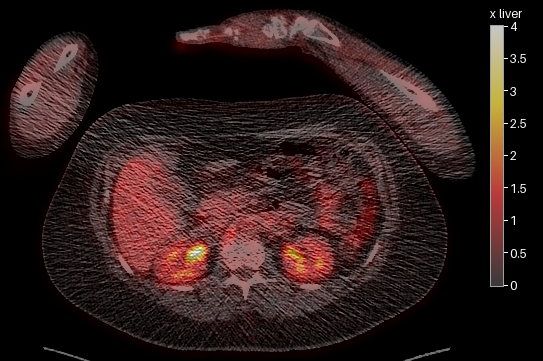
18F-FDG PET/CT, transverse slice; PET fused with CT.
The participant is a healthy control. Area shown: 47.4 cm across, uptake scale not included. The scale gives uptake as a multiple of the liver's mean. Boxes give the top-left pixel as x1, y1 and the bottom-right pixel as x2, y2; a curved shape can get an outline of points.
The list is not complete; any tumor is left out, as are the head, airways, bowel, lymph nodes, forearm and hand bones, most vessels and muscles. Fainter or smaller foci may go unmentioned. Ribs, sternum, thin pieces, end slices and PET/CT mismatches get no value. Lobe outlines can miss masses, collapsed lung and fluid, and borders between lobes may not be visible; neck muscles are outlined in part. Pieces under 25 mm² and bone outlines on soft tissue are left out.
Abdomen.
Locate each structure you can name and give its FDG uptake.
[{"structure": "gallbladder", "location": "x1=160 y1=171 x2=196 y2=209", "uptake": "about 0.4 x liver"}, {"structure": "left kidney", "location": "x1=283 y1=234 x2=334 y2=278", "uptake": "about 1.3 x liver"}, {"structure": "right kidney", "location": "x1=154 y1=234 x2=205 y2=282", "uptake": "about 1.4 x liver"}, {"structure": "liver", "location": "x1=112 y1=144 x2=186 y2=272 and x1=201 y1=157 x2=239 y2=173", "uptake": "mean uptake on this slice 0.9 times the whole liver's mean"}, {"structure": "pancreas", "location": "x1=209 y1=187 x2=246 y2=212", "uptake": "about 0.7 x liver"}, {"structure": "aorta", "location": "x1=240 y1=216 x2=256 y2=231"}, {"structure": "IVC", "location": "x1=207 y1=217 x2=227 y2=227"}, {"structure": "left paraspinal muscles", "location": "x1=251 y1=283 x2=314 y2=316", "uptake": "about 0.2 x liver"}, {"structure": "right paraspinal muscles", "location": "x1=168 y1=288 x2=241 y2=319", "uptake": "about 0.2 x liver"}, {"structure": "left psoas muscle", "location": "x1=266 y1=254 x2=271 y2=268"}, {"structure": "right psoas muscle", "location": "x1=215 y1=257 x2=224 y2=273"}, {"structure": "vertebra", "location": "x1=222 y1=240 x2=264 y2=270 and outline 255,272 258,272 263,278 270,278 274,281 268,281 265,284 255,282 249,285 245,297 241,285 222,284 232,275 240,282 247,282", "uptake": "about 0.6 x liver"}, {"structure": "right ribs", "location": "x1=118 y1=255 x2=131 y2=273 and x1=174 y1=286 x2=193 y2=290"}, {"structure": "left ribs", "location": "x1=365 y1=245 x2=378 y2=264 and x1=300 y1=285 x2=319 y2=288"}]
Increased uptake in or close to the left kidney lies at x1=286 y1=248 x2=302 y2=263 and x1=297 y1=265 x2=302 y2=270; brightest of these: up to 2.8 x liver. On PET there is increased uptake at x1=185 y1=244 x2=205 y2=262, in or next to the right kidney (peak above the display maximum of 4 x liver).